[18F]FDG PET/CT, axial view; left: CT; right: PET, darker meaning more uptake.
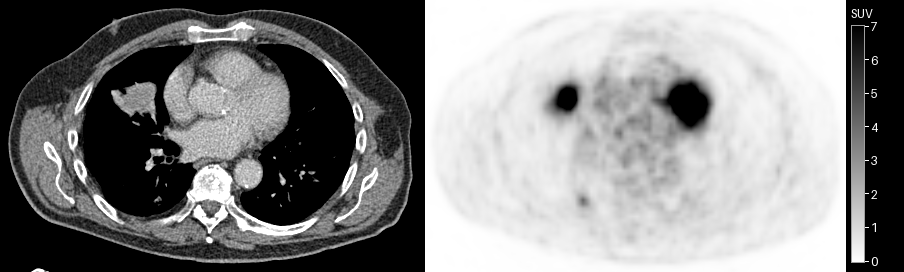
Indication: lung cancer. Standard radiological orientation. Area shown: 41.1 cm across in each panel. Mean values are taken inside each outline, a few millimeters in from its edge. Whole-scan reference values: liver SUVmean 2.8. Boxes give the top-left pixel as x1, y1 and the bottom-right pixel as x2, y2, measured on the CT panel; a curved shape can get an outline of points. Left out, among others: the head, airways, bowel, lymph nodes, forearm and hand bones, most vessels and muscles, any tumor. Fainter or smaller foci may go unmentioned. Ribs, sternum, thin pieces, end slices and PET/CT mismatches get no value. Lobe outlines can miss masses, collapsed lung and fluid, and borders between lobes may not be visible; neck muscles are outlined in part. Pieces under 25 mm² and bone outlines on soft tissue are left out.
Chest.
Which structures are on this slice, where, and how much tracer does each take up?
Lower lobe of the left lung, x1=241 y1=134 x2=354 y2=224, mean SUV 0.9, well below the liver. Lower lobe of the right lung x1=84 y1=138 x2=194 y2=215: mean SUV 0.8, well below the liver. The middle lobe of the right lung is at x1=84 y1=91 x2=168 y2=146 and x1=132 y1=56 x2=183 y2=77, mean SUV 0.8, well below the liver. The upper lobe of the left lung is at x1=258 y1=45 x2=354 y2=149, mean SUV 0.5, well below the liver. The upper lobe of the right lung is at outline 165,47 192,49 184,57 155,55 145,58 132,65 129,80 113,86 112,90 95,92 105,74 125,59 139,51. Heart muscle x1=232 y1=71 x2=292 y2=132: mean SUV 4.7, above the liver. Left atrium x1=185 y1=110 x2=255 y2=157: mean SUV 2.5, similar to the liver. Right atrium x1=161 y1=65 x2=191 y2=118: mean SUV 2.6, similar to the liver. Left ventricle x1=227 y1=85 x2=278 y2=126: above the display maximum of SUV 7. The right ventricle is at x1=204 y1=50 x2=261 y2=86, mean SUV 1.8, below the liver. The aorta is at x1=190 y1=82 x2=226 y2=115 and x1=235 y1=159 x2=261 y2=189, mean SUV 2.2, below the liver. The left paraspinal muscles are at x1=215 y1=224 x2=258 y2=244, mean SUV 0.9. Right paraspinal muscles, x1=162 y1=221 x2=203 y2=241, mean SUV 0.9. Left scapula: outline 374,169 377,171 377,176 371,186 362,193 356,208 345,217 336,220 356,205 362,181. Right scapula: outline 45,142 52,145 61,162 58,185 73,202 67,199 56,185 58,167 46,154 44,150. The sternum is at x1=196 y1=25 x2=239 y2=41. Vertebrae (parts of two levels) x1=192 y1=168 x2=231 y2=203 and x1=195 y1=205 x2=204 y2=215 and x1=215 y1=207 x2=226 y2=215 and x1=193 y1=213 x2=224 y2=232: mean SUV 2.0. Right ribs at x1=75 y1=85 x2=91 y2=113 and x1=68 y1=130 x2=77 y2=149 and x1=75 y1=161 x2=86 y2=183 and x1=160 y1=193 x2=194 y2=223 and x1=95 y1=196 x2=123 y2=223. Left ribs: x1=324 y1=61 x2=346 y2=87 and x1=353 y1=104 x2=361 y2=121 and x1=356 y1=130 x2=365 y2=152 and x1=341 y1=164 x2=355 y2=195 and outline 230,198 244,213 276,227 315,220 294,234 258,232 237,221 230,213 227,207.
There is a focus of increased uptake in the chest, right of the midline (peak above the display maximum of SUV 7), at x1=125 y1=83 x2=151 y2=114.